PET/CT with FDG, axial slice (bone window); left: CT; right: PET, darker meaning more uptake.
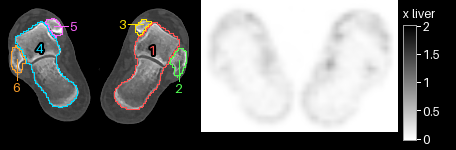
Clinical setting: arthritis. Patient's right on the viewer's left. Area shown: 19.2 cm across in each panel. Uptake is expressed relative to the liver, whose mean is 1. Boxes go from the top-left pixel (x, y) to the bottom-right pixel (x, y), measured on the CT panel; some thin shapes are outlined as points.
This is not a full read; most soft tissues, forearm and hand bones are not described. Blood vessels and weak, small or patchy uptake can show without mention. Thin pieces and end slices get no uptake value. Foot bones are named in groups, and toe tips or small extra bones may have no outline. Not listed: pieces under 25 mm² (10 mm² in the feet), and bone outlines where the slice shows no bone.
The slice passes through the ankles or feet.
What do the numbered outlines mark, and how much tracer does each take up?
1: left tarsal bones, mean uptake 0.1 times the liver's
2: left fibula, mean uptake 0.1 times the liver's
3: left tibia
4: right tarsal bones, mean uptake 0.1 times the liver's
5: right tibia
6: right fibula, mean uptake 0.1 times the liver's